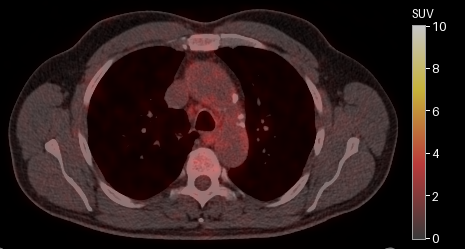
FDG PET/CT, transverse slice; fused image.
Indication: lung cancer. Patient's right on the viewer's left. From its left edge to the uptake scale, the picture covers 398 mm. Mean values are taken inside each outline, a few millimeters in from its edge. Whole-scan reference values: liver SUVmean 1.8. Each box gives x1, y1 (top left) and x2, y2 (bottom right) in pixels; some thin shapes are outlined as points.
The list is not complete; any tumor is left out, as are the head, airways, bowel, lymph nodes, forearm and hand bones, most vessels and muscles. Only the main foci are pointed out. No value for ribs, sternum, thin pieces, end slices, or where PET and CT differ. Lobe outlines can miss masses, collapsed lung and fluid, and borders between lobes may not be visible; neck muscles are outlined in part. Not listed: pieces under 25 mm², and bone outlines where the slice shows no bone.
Thoracic level.
Anatomy and uptake:
Left lower lobe: outline 232,179 237,179 244,184 276,196 268,200 260,200 241,189
Left upper lobe: x1=218 y1=47 x2=314 y2=195; SUVmean 0.6, well below the liver
Right upper lobe: x1=89 y1=48 x2=196 y2=198; SUVmean 0.6, well below the liver
Aorta: x1=188 y1=62 x2=248 y2=166; SUVmean 1.5, below the liver
Left deep back muscles: x1=206 y1=197 x2=239 y2=221; SUVmean 0.6
Right deep back muscles: x1=164 y1=197 x2=197 y2=220; SUVmean 0.6
Left scapula: outline 353,137 358,139 357,150 344,161 337,177 321,192 313,208 309,209 321,187 335,175 345,153 347,142
Right scapula: outline 52,139 58,145 64,171 83,192 89,209 64,176 58,159 46,149 45,144
Sternum: x1=187 y1=34 x2=220 y2=50
Vertebra: x1=171 y1=148 x2=234 y2=206; SUVmean 1.9
Right ribs: x1=84 y1=60 x2=111 y2=104 and x1=80 y1=134 x2=91 y2=166 and outline 101,184 128,197 134,204 142,206 124,206 112,200 104,192
Left ribs: x1=308 y1=80 x2=320 y2=112 and x1=315 y1=130 x2=324 y2=155 and x1=222 y1=170 x2=227 y2=180 and x1=266 y1=176 x2=307 y2=206